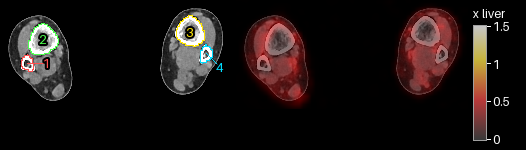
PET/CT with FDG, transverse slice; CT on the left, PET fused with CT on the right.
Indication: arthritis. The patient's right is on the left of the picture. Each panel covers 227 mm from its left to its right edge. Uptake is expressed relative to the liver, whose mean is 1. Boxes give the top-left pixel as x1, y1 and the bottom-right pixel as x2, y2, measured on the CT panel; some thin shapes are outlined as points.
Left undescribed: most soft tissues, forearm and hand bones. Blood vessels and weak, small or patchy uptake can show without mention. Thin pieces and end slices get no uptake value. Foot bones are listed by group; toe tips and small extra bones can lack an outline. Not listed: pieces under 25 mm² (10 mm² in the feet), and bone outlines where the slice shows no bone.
The slice passes through the lower legs.
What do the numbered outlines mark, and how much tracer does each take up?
1: right fibula
2: right tibia, about 0.1 x liver
3: left tibia, about 0.1 x liver
4: left fibula